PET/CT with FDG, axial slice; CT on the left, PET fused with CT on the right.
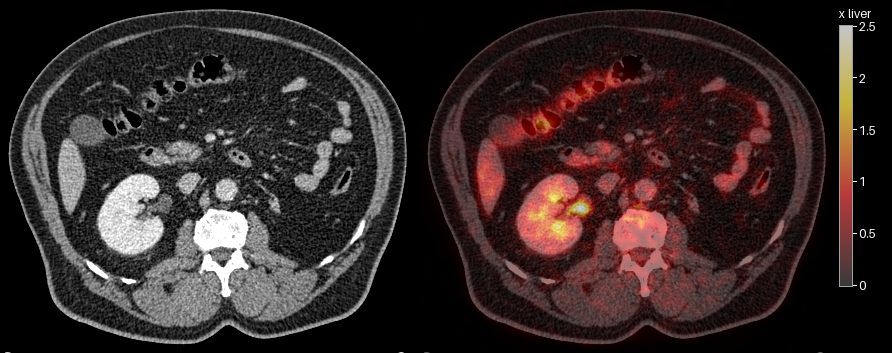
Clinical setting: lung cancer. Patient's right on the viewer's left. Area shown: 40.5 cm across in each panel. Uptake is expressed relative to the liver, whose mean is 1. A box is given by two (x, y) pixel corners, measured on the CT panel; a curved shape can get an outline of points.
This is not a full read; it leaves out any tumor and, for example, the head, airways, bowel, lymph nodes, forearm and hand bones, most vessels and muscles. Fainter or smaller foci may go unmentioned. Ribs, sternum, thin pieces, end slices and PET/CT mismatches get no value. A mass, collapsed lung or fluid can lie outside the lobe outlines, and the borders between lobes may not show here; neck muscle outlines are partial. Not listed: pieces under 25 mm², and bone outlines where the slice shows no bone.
Abdomen.
| Structure | Location | Uptake |
|---|---|---|
| gallbladder | (70, 116)-(104, 146) | about 0.4 x liver |
| right kidney | (97, 174)-(163, 253) | about 1.0 x liver |
| liver | (57, 139)-(84, 212) | here 0.8 times the whole liver's mean |
| pancreas | (168, 140)-(201, 159) | about 0.6 x liver |
| aorta | (214, 179)-(237, 201) | about 0.6 x liver |
| IVC | (179, 173)-(200, 192) | about 0.5 x liver |
| left paraspinal muscles | (231, 263)-(307, 316) | about 0.3 x liver |
| right paraspinal muscles | (138, 273)-(217, 323) | about 0.2 x liver |
| left psoas muscle | (247, 213)-(266, 250) | about 0.4 x liver |
| right psoas muscle | (176, 222)-(193, 259) | about 0.3 x liver |
| vertebrae (parts of two levels) | (194, 210)-(247, 269) and (199, 254)-(210, 272) and outline (231, 259) (238, 263) (238, 267) (234, 267) (227, 276) (229, 295) (224, 295) (221, 277) (215, 270) (207, 270) (207, 265) (208, 262) (215, 262) (219, 267) (224, 268) | about 0.9 x liver |
| right ribs | (87, 260)-(106, 278) and (122, 277)-(135, 283) | - |
| left ribs | (351, 220)-(364, 242) and (322, 256)-(332, 264) | - |
Increased uptake in or close to the right kidney lies at (154, 204)-(168, 212); peak above the display maximum of 2.5 x liver.